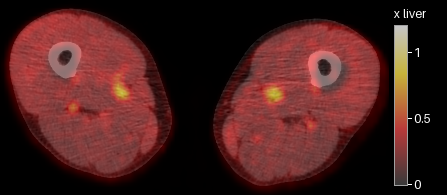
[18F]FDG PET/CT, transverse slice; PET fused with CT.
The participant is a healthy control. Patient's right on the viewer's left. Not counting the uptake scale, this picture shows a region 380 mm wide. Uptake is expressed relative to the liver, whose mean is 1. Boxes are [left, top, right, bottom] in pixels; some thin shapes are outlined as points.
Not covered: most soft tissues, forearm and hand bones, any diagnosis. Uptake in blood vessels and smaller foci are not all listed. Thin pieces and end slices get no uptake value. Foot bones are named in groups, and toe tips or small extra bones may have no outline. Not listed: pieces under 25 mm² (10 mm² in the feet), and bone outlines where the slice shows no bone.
Thigh level.
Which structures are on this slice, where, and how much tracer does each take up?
Left femur [308, 50, 340, 87]: mean uptake 0.1 times the liver's. The right femur is at [48, 41, 80, 78], mean uptake 0.1 times the liver's.